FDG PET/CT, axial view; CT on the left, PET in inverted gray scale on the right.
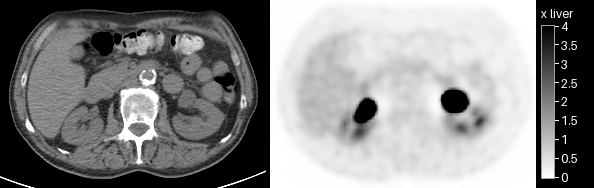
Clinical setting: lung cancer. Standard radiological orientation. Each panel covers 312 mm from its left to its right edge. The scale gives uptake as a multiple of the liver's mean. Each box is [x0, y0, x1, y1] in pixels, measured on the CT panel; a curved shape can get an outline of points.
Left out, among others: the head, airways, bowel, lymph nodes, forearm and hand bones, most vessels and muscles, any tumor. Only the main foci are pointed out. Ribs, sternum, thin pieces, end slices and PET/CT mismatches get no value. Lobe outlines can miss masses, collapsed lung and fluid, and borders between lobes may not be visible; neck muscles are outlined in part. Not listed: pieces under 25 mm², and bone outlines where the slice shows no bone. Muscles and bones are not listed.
Abdominal level.
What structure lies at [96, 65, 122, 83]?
Pancreas, mean uptake 0.9 times the liver's.
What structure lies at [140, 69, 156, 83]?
Aorta.
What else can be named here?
Liver: [27, 28, 90, 137]; here 1.0 times the whole liver's mean
Right kidney: [62, 106, 102, 145]; mean uptake 1.7 times the liver's
Inferior vena cava: [114, 80, 125, 88]
Gallbladder: [70, 46, 83, 59]
Left kidney: [172, 98, 223, 138]; mean uptake 1.9 times the liver's
On PET there is increased uptake at [171, 88, 199, 114], [185, 123, 196, 132] and [204, 115, 215, 127], in or next to the left kidney (brightest of these: peak over 4 x liver, where the scale ends). On PET there is increased uptake at [73, 121, 77, 128] and [82, 97, 107, 138], in or next to the right kidney (brightest of these: peak over 4 x liver, where the scale ends).